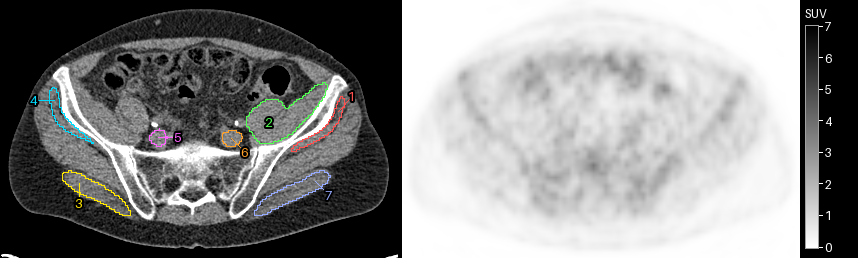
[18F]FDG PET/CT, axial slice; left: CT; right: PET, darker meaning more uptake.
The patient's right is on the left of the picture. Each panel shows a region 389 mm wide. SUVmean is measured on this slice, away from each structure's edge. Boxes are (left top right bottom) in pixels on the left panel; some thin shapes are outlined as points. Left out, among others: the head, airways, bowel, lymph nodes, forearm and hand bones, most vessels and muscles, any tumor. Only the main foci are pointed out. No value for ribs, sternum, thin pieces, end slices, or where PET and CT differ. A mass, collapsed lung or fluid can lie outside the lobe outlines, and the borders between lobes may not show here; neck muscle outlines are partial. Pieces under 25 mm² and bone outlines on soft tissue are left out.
Pelvic level.
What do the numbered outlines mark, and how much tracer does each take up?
1: left gluteus minimus
2: left iliopsoas muscle, mean SUV 1.0
3: right gluteus maximus, mean SUV 0.8
4: right gluteus minimus, mean SUV 0.9
5: right iliac vein, mean SUV 1.9
6: left iliac vein, mean SUV 2.0
7: left gluteus maximus, mean SUV 0.7
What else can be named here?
Left iliac artery: (236 118 245 126)
Right iliac artery: (151 116 162 126)
Left paraspinal muscles: (197 204 225 223); mean SUV 0.9
Right paraspinal muscles: (159 205 187 223); mean SUV 1.1
Left gluteus medius: outline 348,108 355,108 358,124 355,140 347,152 333,160 314,164 273,188 265,189 266,181 277,165 300,148 330,135; mean SUV 1.0
Right gluteus medius: outline 39,110 45,110 63,132 98,153 116,173 116,186 49,154 37,127; mean SUV 1.0
Right iliopsoas muscle: (75 87 147 143); mean SUV 1.0
Left iliac bone: outline 336,75 342,78 345,86 336,96 327,123 283,151 271,167 255,201 241,215 232,218 229,214 232,198 242,189 256,164 256,150 260,145 276,144 301,127 323,100 331,79; mean SUV 1.9
Right iliac bone: outline 60,67 68,68 74,97 88,121 106,138 131,147 128,155 136,177 153,204 147,201 148,208 153,209 150,218 143,217 132,206 105,148 63,114 62,92 54,78; mean SUV 1.7
Sacrum: (131 142 256 214); mean SUV 1.9